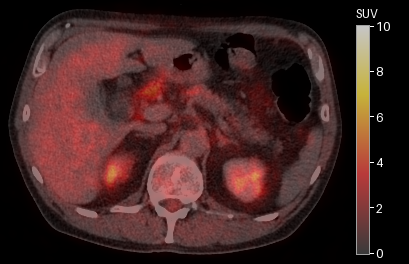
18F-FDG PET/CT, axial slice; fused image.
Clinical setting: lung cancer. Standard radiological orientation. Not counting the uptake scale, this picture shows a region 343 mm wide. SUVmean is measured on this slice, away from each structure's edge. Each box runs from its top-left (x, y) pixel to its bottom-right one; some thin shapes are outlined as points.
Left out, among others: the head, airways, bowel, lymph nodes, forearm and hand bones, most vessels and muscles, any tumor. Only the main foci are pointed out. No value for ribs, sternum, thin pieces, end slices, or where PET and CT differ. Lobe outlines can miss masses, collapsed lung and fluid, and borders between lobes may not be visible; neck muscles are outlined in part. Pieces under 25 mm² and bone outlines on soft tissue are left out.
The slice passes through the abdomen.
Outlined structures:
- Left adrenal gland: (216, 130) to (237, 146)
- Right adrenal gland: (136, 133) to (152, 137)
- Gallbladder: (110, 95) to (126, 112)
- Left kidney: (223, 158) to (265, 202); SUVmean 3.2
- Right kidney: (104, 155) to (131, 182)
- Liver: (29, 32) to (194, 203); SUVmean 2.0
- Pancreas: outline (195, 83) (203, 84) (213, 93) (245, 107) (245, 114) (254, 121) (252, 125) (265, 130) (273, 141) (279, 141) (279, 151) (275, 151) (271, 142) (265, 145) (249, 142) (235, 131) (225, 115) (213, 114) (184, 95); SUVmean 1.4
- Spleen: (278, 129) to (322, 203)
- Stomach: (156, 50) to (211, 82); SUVmean 1.2
- Aorta: (180, 130) to (206, 155); SUVmean 1.5
- Inferior vena cava: (136, 123) to (165, 134)
- Portal and splenic vein: (143, 104) to (171, 120) and (216, 116) to (229, 131); SUVmean 1.5
- Left deep back muscles: (176, 215) to (257, 245); SUVmean 1.2
- Right deep back muscles: (92, 215) to (165, 242); SUVmean 1.1
- Vertebra: (147, 156) to (202, 242); SUVmean 2.0
- Right ribs: (33, 53) to (46, 75) and (23, 104) to (29, 120) and (32, 167) to (42, 182) and (110, 206) to (139, 212) and (76, 209) to (95, 215)
- Left ribs: (317, 61) to (322, 78) and (321, 104) to (328, 120) and (310, 166) to (320, 183) and (256, 213) to (277, 220)
On PET there is increased uptake at (235, 178) to (248, 189) and (250, 171) to (259, 192), in or next to the left kidney (brightest of these: peak SUV 5.3 in this picture). On PET there is increased uptake at (107, 165) to (119, 184), in or next to the right kidney (peak SUV 5.5 in this picture).